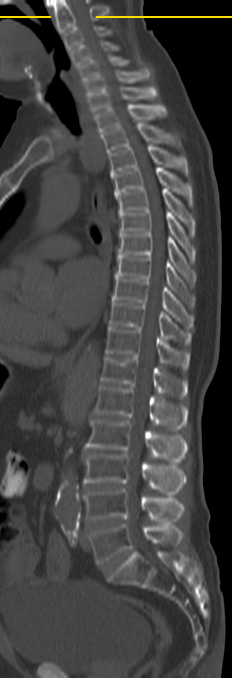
Sagittal CT along the spine; the yellow line, broken over the vertebra, marks the level of the next picture.
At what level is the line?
Level: C2.
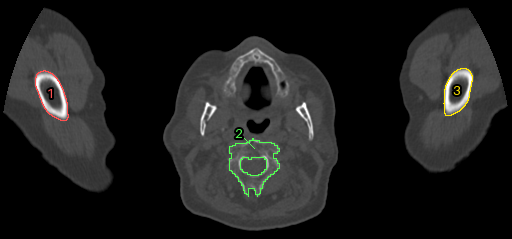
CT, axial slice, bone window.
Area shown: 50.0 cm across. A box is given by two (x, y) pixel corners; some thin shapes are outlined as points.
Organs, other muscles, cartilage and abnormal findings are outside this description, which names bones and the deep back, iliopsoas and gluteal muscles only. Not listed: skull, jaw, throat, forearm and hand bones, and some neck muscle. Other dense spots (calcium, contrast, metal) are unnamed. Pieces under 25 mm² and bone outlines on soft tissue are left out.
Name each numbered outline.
1: right humerus
2: C2 vertebra
3: left humerus